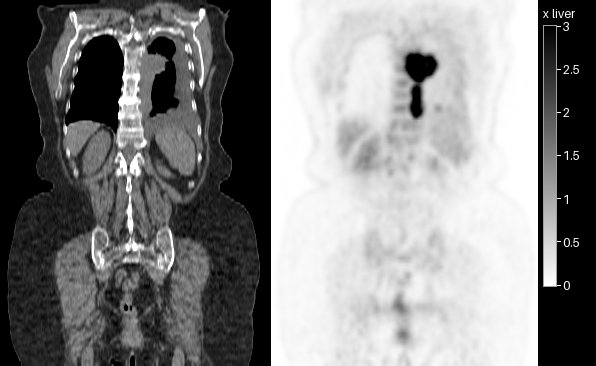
18F-FDG PET/CT, coronal view; CT on the left, PET in inverted gray scale on the right.
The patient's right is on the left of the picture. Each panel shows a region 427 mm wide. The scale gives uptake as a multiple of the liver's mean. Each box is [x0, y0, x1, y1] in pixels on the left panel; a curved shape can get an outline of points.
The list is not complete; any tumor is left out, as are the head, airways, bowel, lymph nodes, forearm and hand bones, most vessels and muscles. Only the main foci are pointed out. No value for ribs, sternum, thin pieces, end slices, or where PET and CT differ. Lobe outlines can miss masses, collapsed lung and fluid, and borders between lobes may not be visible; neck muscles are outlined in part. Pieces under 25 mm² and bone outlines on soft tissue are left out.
The plane lies in the back part of the trunk.
| Structure | Location | Uptake |
|---|---|---|
| left kidney | [157, 166, 171, 177] | - |
| right kidney | [83, 131, 109, 174] | - |
| liver | [67, 122, 98, 155] | here 1.0 times the whole liver's mean |
| left lower lobe | [148, 38, 178, 115] | mean uptake 0.5 times the liver's |
| right lower lobe | [66, 38, 122, 130] | mean uptake 0.2 times the liver's |
| spleen | [156, 128, 195, 174] | mean uptake 0.8 times the liver's |
| left deep back muscles | [133, 175, 168, 240] and [135, 16, 152, 30] | mean uptake 0.3 times the liver's |
| right deep back muscles | [92, 178, 126, 243] and [113, 19, 130, 33] | mean uptake 0.4 times the liver's |
| left gluteus maximus | [169, 238, 210, 362] | mean uptake 0.3 times the liver's |
| right gluteus maximus | [55, 235, 99, 359] | mean uptake 0.3 times the liver's |
| left ilium | [156, 228, 174, 271] | mean uptake 0.6 times the liver's |
| right ilium | [92, 225, 108, 265] | mean uptake 0.7 times the liver's |
| sacrum | [102, 238, 160, 268] | mean uptake 0.6 times the liver's |
| left scapula | outline 201,9 204,9 204,15 194,31 196,40 199,41 202,59 203,77 200,87 202,74 200,53 193,37 193,28 190,24 180,24 178,19 181,19 182,22 196,22 | - |
| right scapula | outline 70,13 74,13 74,15 76,19 77,24 78,25 94,25 94,27 87,27 86,28 86,30 79,30 78,31 78,33 77,34 77,40 76,40 75,41 75,43 73,43 72,44 72,46 70,47 70,49 68,53 68,58 66,59 66,62 65,63 65,65 63,66 63,68 61,72 61,77 59,78 59,80 61,84 61,93 59,94 59,96 56,96 56,91 58,90 58,88 59,87 59,75 60,74 60,69 62,68 63,63 65,62 65,59 67,55 67,50 69,46 70,41 72,41 73,40 73,38 75,38 76,37 76,28 75,27 75,25 73,24 73,22 72,21 70,21 | - |
| vertebrae (parts of 14 levels) | [130, 28, 137, 33] and [115, 31, 131, 43] and [134, 31, 146, 40] and [125, 47, 141, 65] and [123, 63, 138, 77] and [123, 78, 138, 90] and [125, 91, 136, 102] and [119, 103, 140, 115] and [118, 116, 142, 130] and [117, 135, 143, 149] and [115, 153, 125, 174] and [130, 153, 144, 174] and [137, 166, 141, 174] and [115, 169, 119, 174] and [126, 175, 130, 190] and [128, 197, 130, 209] and [128, 210, 132, 224] and [128, 225, 132, 230] | mean uptake 1.0 times the liver's |
| right ribs | outline 102,28 111,28 111,33 98,33 97,37 92,37 91,40 87,40 86,43 82,43 84,38 88,37 88,34 94,34 95,31 101,31 and [119, 41, 124, 49] and [75, 53, 80, 62] and [73, 69, 76, 77] and [70, 84, 73, 93] and [66, 103, 69, 112] and [63, 125, 66, 134] and [66, 150, 69, 155] and [74, 169, 77, 174] | - |
| left ribs | [149, 28, 158, 37] and [169, 28, 183, 37] and [142, 44, 144, 52] and [186, 44, 190, 52] and [189, 63, 193, 71] and [191, 81, 193, 90] and [192, 100, 196, 108] and [198, 125, 200, 134] and [199, 153, 201, 162] | - |
Increased uptake in the chest, left of the midline, next to the left lower lobe and the spine covers [133, 50, 167, 118] (peak above 3 times the liver's mean, the top of the scale).